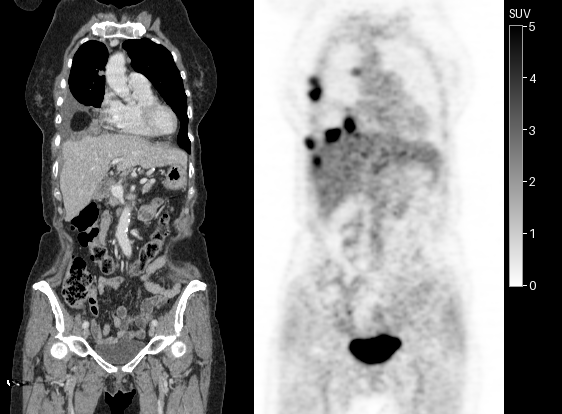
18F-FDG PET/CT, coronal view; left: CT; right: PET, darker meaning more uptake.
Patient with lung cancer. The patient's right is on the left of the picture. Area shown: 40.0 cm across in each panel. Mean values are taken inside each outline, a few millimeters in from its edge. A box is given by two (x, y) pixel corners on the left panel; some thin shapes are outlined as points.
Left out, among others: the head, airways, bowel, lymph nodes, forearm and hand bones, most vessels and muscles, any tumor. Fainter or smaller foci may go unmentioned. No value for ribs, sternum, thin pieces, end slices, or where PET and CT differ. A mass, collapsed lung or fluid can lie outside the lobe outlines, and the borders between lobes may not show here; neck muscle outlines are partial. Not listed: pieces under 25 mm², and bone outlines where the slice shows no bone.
The plane lies in the front part of the trunk.
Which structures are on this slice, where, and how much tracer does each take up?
Anatomy and uptake:
- Urinary bladder: (95, 336)-(144, 363); peak above SUV 5, the top of the scale
- Gallbladder: (94, 192)-(97, 196)
- Liver: (60, 133)-(186, 220); SUVmean 2.5 outside the focus
- Left lower lobe: (185, 148)-(189, 152)
- Left upper lobe: outline (128, 39) (148, 39) (162, 46) (172, 57) (172, 62) (178, 71) (184, 95) (186, 96) (186, 137) (189, 140) (189, 147) (184, 148) (178, 143) (177, 136) (180, 130) (180, 120) (176, 112) (164, 100) (155, 86) (152, 85) (152, 82) (144, 74) (134, 70) (131, 65) (131, 59) (122, 46) (124, 41); SUVmean 0.4, well below the liver
- Right upper lobe: (69, 41)-(108, 100); SUVmean 0.5, well below the liver
- Pancreas: (141, 180)-(154, 192) and (109, 194)-(118, 204)
- Stomach: (163, 163)-(186, 189); SUVmean 1.4, below the liver
- Myocardium: (141, 101)-(177, 135); SUVmean 1.3, below the liver
- Right atrium: (99, 90)-(121, 123); SUVmean 1.5, below the liver
- Left ventricle: (152, 107)-(173, 131); SUVmean 1.5, below the liver
- Right ventricle: (115, 86)-(156, 137); SUVmean 1.8, below the liver
- Aorta: (106, 54)-(128, 100) and (116, 207)-(130, 254); SUVmean 1.9, below the liver
- Left iliac artery: (152, 320)-(158, 325)
- Right iliac artery: (82, 322)-(87, 327)
- Left external iliac or femoral vein: (149, 325)-(154, 336)
- Right external iliac or femoral vein: (82, 328)-(88, 337)
- Portal and splenic vein: (112, 185)-(123, 196) and (110, 159)-(120, 163) and (138, 178)-(145, 183)
- Pulmonary artery: (127, 72)-(149, 87); SUVmean 1.7, below the liver
- Left gluteus medius: (190, 297)-(208, 343); SUVmean 1.5
- Right gluteus medius: (25, 303)-(41, 345); SUVmean 1.2
- Left gluteus minimus: (185, 297)-(197, 343); SUVmean 1.3
- Right gluteus minimus: (40, 293)-(51, 332); SUVmean 1.0
- Left iliopsoas: outline (180, 296) (172, 320) (172, 329) (166, 334) (159, 332) (157, 329) (159, 318) (173, 306) (173, 303) and (165, 353)-(189, 374); SUVmean 1.2
- Right iliopsoas: (60, 305)-(79, 334) and (46, 361)-(65, 377); SUVmean 1.0
- Left hip bone: outline (157, 335) (170, 337) (168, 343) (154, 353) (145, 353) (130, 371) (122, 370) (124, 363) (133, 358); SUVmean 1.3
- Left ilium: outline (194, 279) (203, 283) (204, 287) (203, 289) (196, 289) (187, 295) (182, 312) (182, 324) (177, 331) (174, 327) (176, 309) (185, 288); SUVmean 1.0
- Right hip bone: outline (63, 337) (83, 338) (99, 356) (116, 367) (116, 370) (109, 372) (92, 355) (80, 355) (72, 351) (63, 341); SUVmean 1.1
- Right ilium: outline (41, 280) (48, 284) (62, 314) (61, 332) (56, 327) (55, 315) (49, 297) (40, 289) (35, 289) (34, 287) (34, 284); SUVmean 1.1
- Left femur: (170, 340)-(185, 357)
- Right femur: (51, 340)-(67, 358)
- Sternum: (101, 21)-(134, 37)
- Right ribs: (82, 37)-(88, 42) and (68, 59)-(71, 66) and (61, 79)-(64, 86) and (57, 97)-(62, 104) and (56, 116)-(60, 122) and (55, 135)-(59, 144) and (53, 161)-(56, 176) and (54, 189)-(57, 194)
- Left ribs: (138, 27)-(144, 32) and (151, 39)-(158, 42) and (171, 52)-(175, 60) and (180, 71)-(184, 78) and (185, 90)-(189, 95) and (187, 107)-(190, 117) and (187, 133)-(192, 141) and (188, 163)-(192, 176)
There is a focus of increased uptake in the chest, right of the midline (peak above SUV 5, the top of the scale), at (89, 116)-(101, 133). There is a focus of increased uptake in the chest, right of the midline (peak above SUV 5, the top of the scale), at (55, 77)-(66, 99). There is a focus of increased uptake at the edge of a right rib (peak above SUV 5, the top of the scale), at (52, 139)-(59, 148). A focus of increased uptake lies at the edge of the liver, at (59, 157)-(65, 165); peak above SUV 5, the top of the scale.
There is also increased uptake at (71, 128)-(86, 142) (peak above SUV 5, the top of the scale).